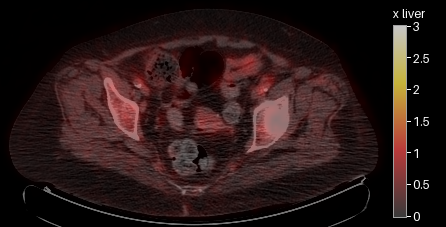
FDG PET/CT, axial view; fused image.
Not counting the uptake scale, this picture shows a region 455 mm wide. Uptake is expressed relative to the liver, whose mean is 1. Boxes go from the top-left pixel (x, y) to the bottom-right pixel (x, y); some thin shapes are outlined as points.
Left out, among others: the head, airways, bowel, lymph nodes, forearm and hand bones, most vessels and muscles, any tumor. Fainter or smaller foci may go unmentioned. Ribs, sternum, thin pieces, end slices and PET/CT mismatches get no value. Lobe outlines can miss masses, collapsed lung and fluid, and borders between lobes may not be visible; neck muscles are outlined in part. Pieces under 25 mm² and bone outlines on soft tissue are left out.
Pelvis.
The left external iliac or femoral artery is at (261, 82) to (270, 91). Right external iliac or femoral artery: (134, 79) to (140, 87). Left external iliac or femoral vein: (250, 87) to (261, 99). Right external iliac or femoral vein: (140, 85) to (148, 95). Left gluteus maximus outline (326, 139) (333, 142) (335, 151) (323, 163) (232, 192) (218, 190) (218, 185) (226, 177) (241, 168) (312, 148): mean uptake 0.2 times the liver's. The right gluteus maximus is at outline (65, 127) (89, 140) (142, 161) (165, 180) (167, 188) (159, 190) (138, 183) (74, 154) (62, 143) (61, 134), mean uptake 0.3 times the liver's. Left gluteus medius, (292, 93) to (331, 148), mean uptake 0.3 times the liver's. Right gluteus medius (63, 82) to (101, 138): mean uptake 0.3 times the liver's. Left gluteus minimus (281, 90) to (307, 142): mean uptake 0.3 times the liver's. The right gluteus minimus is at outline (91, 78) (98, 82) (100, 100) (116, 129) (107, 126) (86, 99) (85, 86), mean uptake 0.3 times the liver's. Left iliopsoas, (264, 76) to (296, 99), mean uptake 0.3 times the liver's. Right iliopsoas outline (102, 67) (108, 68) (133, 87) (138, 94) (137, 99) (131, 100) (125, 97) (101, 73): mean uptake 0.4 times the liver's. Left ilium and acetabulum (248, 95) to (289, 152): mean uptake 0.4 times the liver's. Right ilium, (104, 78) to (138, 139), mean uptake 0.7 times the liver's. The coccyx or lowest sacrum is at (179, 186) to (203, 193).